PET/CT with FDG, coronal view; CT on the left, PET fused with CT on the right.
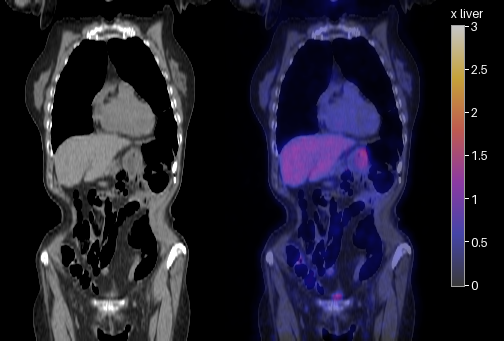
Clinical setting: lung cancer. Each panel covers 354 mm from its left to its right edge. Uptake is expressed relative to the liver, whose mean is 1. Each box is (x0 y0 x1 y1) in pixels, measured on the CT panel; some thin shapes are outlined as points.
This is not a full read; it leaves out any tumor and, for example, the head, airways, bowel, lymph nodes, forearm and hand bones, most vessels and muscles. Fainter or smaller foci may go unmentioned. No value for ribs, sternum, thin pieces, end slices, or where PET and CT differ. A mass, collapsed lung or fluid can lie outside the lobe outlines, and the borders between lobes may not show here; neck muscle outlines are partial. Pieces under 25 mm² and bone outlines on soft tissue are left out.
The plane lies in the front part of the trunk.
The liver is at (54 135 129 187), here 1.0 times the whole liver's mean. Left lower lobe, (156 109 176 149), mean uptake 0.1 times the liver's. The right lower lobe is at (53 144 56 149). The right middle lobe is at (52 91 96 146), mean uptake 0.1 times the liver's. The left upper lobe is at (108 38 170 115), mean uptake 0.1 times the liver's. The right upper lobe is at (56 41 106 99), mean uptake 0.1 times the liver's. Pancreas at (106 169 115 174). Stomach, (122 147 142 171), mean uptake 0.9 times the liver's. The myocardium is at (129 100 155 134). The right atrium is at (91 91 104 118). Left ventricle, (135 106 151 130), mean uptake 0.5 times the liver's. Right ventricle (101 88 137 137): mean uptake 0.6 times the liver's. Pulmonary artery: (119 81 131 90). The left gluteus minimus is at (173 260 178 268). The left iliopsoas is at (153 260 167 302), mean uptake 0.3 times the liver's. The left ilium is at outline 175,244 182,244 185,252 178,252 177,256 174,257 168,268 167,263 171,250, mean uptake 0.4 times the liver's. Left pubic bone near the pubic tubercle: (108 300 123 312). The right ilium is at (41 250 47 265). Right pubic bone near the pubic tubercle at (95 300 107 312). Sternum at (95 25 124 40). The right ribs are at (75 44 78 46) and (63 59 67 65) and (56 75 58 80) and (51 88 54 96) and (48 103 52 112) and (47 122 51 130) and (48 141 51 152). Left ribs at (144 41 148 46) and (156 56 158 62) and (164 72 167 77) and (168 88 171 93) and (172 100 175 108) and (175 113 179 121) and (178 135 180 143).